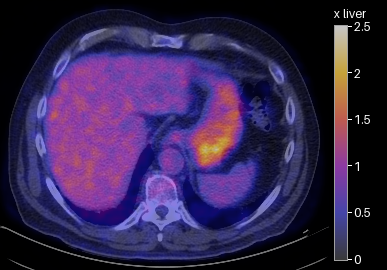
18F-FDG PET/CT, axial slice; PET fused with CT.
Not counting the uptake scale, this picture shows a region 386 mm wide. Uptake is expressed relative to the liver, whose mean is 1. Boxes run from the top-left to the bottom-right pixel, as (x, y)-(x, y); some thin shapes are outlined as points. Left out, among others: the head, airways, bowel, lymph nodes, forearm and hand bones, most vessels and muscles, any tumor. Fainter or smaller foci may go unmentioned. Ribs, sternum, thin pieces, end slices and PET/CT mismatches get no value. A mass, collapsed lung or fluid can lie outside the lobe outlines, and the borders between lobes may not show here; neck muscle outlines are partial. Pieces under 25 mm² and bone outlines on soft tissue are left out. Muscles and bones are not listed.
Lower chest and upper abdomen.
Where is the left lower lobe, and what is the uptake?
Outline (185, 181) (202, 202) (217, 210) (241, 211) (258, 199) (262, 200) (241, 219) (222, 227) (212, 227) (201, 223) (190, 212) (184, 195); mean uptake 0.4 times the liver's.
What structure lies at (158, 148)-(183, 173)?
Aorta, mean uptake 0.8 times the liver's.
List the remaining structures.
Liver: (44, 55)-(187, 209); here 1.0 times the whole liver's mean
Right lower lobe: outline (147, 148) (150, 149) (152, 157) (138, 181) (132, 209) (125, 218) (115, 224) (93, 223) (82, 218) (73, 209) (73, 206) (84, 211) (104, 212) (118, 207) (128, 195) (139, 158)
Spleen: (197, 160)-(254, 206); mean uptake 0.8 times the liver's
Stomach: (180, 74)-(242, 169); mean uptake 1.3 times the liver's; within 1 cm of its outline or inside it: peak uptake 2.3 times the liver's mean